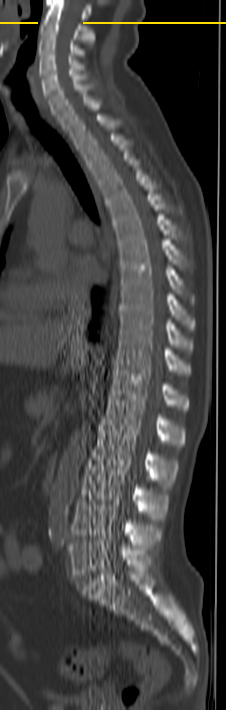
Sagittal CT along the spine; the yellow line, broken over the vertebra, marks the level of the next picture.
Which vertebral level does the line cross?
Level: C2.
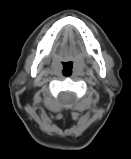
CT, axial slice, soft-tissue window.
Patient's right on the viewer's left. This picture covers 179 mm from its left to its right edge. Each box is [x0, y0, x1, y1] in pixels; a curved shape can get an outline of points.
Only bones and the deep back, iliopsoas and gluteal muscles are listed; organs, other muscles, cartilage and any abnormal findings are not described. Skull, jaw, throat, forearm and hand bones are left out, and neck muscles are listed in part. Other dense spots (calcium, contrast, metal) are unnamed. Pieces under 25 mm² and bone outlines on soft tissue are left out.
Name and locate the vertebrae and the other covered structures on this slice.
On this slice:
- C2 vertebra: [49, 79, 85, 96]